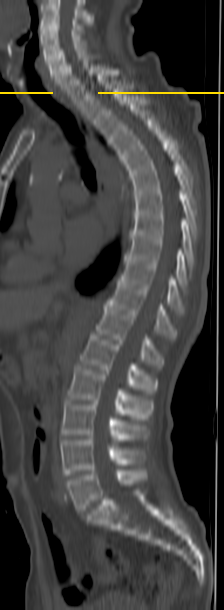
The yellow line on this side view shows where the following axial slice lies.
The line runs through the body of T1.
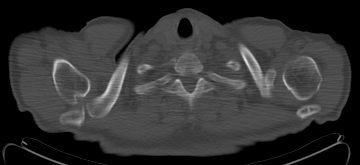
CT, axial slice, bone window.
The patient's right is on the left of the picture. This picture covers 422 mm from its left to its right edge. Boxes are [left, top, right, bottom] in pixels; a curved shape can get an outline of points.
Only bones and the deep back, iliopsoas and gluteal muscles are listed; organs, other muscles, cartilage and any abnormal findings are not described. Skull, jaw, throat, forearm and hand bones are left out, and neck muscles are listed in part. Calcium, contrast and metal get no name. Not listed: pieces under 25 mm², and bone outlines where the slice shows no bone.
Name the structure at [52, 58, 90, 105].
Right humerus.
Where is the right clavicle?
Outline 123,60 126,61 125,72 114,103 103,115 91,115 87,102 106,90.
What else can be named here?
Left humerus: [282, 56, 321, 100]
Left 2nd rib: [207, 73, 244, 88]
Right 2nd rib: outline 168,75 170,75 170,79 165,83 145,93 139,93 136,90 137,86 145,85
Left clavicle: outline 241,46 251,53 266,85 277,95 267,98 261,94 243,58
Right 1st rib: [137, 64, 153, 73]
Left 1st rib: [225, 61, 239, 70]
Left deep back muscles: [196, 93, 217, 119]
Right deep back muscles: [162, 95, 185, 120]
Left scapula: [264, 70, 283, 95] and [297, 104, 319, 118]
T1 vertebra: [174, 54, 202, 74] and [187, 96, 193, 104]
Part of T2: [163, 78, 215, 98]
Right scapula: [61, 100, 84, 125]